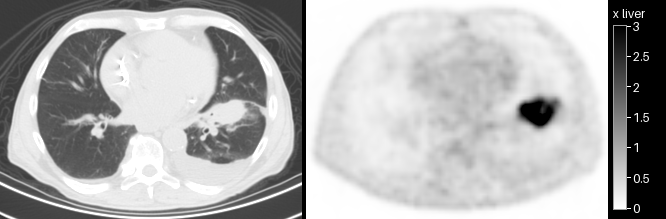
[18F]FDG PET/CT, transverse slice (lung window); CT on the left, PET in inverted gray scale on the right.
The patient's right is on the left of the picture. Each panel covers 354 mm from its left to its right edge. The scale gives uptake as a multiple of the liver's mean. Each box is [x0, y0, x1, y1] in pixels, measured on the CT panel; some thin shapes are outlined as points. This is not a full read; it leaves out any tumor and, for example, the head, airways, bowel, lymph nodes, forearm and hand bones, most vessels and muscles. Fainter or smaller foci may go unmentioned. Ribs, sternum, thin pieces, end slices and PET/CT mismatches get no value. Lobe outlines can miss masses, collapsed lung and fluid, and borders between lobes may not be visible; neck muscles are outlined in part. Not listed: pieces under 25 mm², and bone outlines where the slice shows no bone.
Chest.
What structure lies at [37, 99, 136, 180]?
Right lower lobe, mean uptake 0.3 times the liver's.
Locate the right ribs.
At [66, 26, 75, 33] and [36, 60, 46, 79] and [30, 96, 36, 116] and [34, 133, 44, 153] and [65, 180, 108, 193].
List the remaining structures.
Aorta: [162, 128, 186, 150] and [142, 66, 152, 79]; mean uptake 0.7 times the liver's
Right deep back muscles: [110, 185, 146, 201]; mean uptake 0.7 times the liver's
Sternum: [138, 18, 164, 29]
Vertebrae (parts of two levels): [121, 137, 178, 189] and [147, 186, 151, 195]; mean uptake 0.8 times the liver's
Myocardium: outline 187,46 204,48 214,62 212,87 207,94 197,98 188,95 205,78 205,65 199,55 190,54 174,67 160,64; mean uptake 0.7 times the liver's
Right atrium: [100, 50, 138, 96]; mean uptake 0.7 times the liver's
Right ventricle: [134, 31, 188, 61]; mean uptake 0.6 times the liver's
Left deep back muscles: [155, 184, 191, 201]; mean uptake 0.5 times the liver's
Right middle lobe: [38, 28, 124, 103]; mean uptake 0.3 times the liver's
Left ventricle: [156, 55, 204, 95]; mean uptake 0.8 times the liver's
Left upper lobe: [205, 26, 266, 107]; mean uptake 0.2 times the liver's
Left ribs: [224, 22, 243, 36] and [260, 56, 271, 76] and [269, 97, 276, 118] and [252, 139, 266, 163] and [186, 182, 221, 194]
Left lower lobe: [184, 91, 266, 164] and [200, 107, 209, 112]; mean uptake 0.4 times the liver's
Left atrium: [125, 85, 184, 125]; mean uptake 0.7 times the liver's
Focal uptake in the left lung field, in or next to the left lower lobe, at [211, 96, 253, 128]: peak over 3 x liver, where the scale ends.